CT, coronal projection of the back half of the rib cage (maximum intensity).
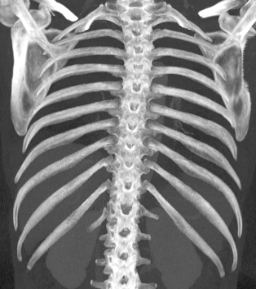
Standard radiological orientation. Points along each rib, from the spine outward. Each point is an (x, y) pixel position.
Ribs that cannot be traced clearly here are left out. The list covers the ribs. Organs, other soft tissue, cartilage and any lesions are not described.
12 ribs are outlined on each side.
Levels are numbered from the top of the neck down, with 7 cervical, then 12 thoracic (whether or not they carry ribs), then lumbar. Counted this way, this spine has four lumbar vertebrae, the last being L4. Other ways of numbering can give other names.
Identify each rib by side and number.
Right rib 1: (106, 8) (86, 25)
Left rib 1: (164, 10) (185, 25)
Right rib 2: (106, 18) (66, 29)
Left rib 2: (164, 19)
Right rib 3: (107, 32) (86, 35)
Left rib 3: (165, 32) (187, 37)
Right rib 4: (108, 51) (87, 51)
Left rib 4: (167, 51) (188, 56) (207, 65)
Right rib 5: (108, 68) (87, 68) (66, 71)
Left rib 5: (166, 70) (187, 72) (207, 82)
Right rib 6: (106, 86) (85, 88) (64, 94)
Left rib 6: (164, 90) (185, 94) (205, 102)
Right rib 7: (104, 105) (83, 110) (61, 116)
Left rib 7: (162, 111) (182, 116) (202, 124)
Right rib 8: (102, 125) (80, 131) (58, 140)
Left rib 8: (159, 129) (180, 137) (199, 149)
Right rib 9: (100, 143) (77, 157) (56, 168)
Left rib 9: (158, 146) (177, 159) (197, 171)
Right rib 10: (98, 166) (75, 184) (53, 200)
Left rib 10: (156, 167) (176, 183) (195, 199)
Right rib 11: (96, 194) (73, 219) (51, 239)
Left rib 11: (154, 191) (174, 214) (193, 235)
Right rib 12: (94, 225)
Left rib 12: (153, 215)